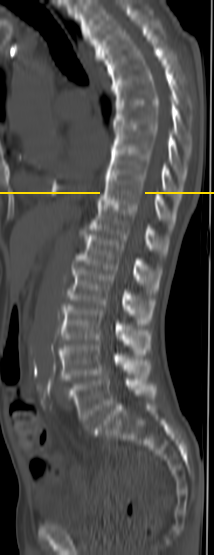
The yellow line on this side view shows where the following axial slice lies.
The slice is at T11.
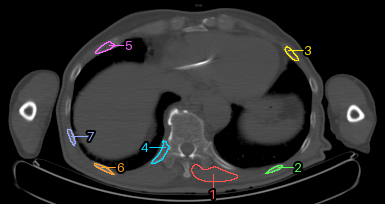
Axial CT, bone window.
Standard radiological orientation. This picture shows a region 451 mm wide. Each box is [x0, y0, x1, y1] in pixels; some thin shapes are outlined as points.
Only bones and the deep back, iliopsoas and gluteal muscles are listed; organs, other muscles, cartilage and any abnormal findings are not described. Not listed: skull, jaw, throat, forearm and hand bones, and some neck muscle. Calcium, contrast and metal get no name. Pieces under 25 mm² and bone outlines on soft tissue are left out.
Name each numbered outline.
1: left deep back muscles
2: left 10th rib
3: left 6th rib
4: right 11th rib
5: right 6th rib
6: right 10th rib
7: right 9th rib
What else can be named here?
Part of T10: [183, 162, 188, 174]
T11 vertebra: [163, 112, 210, 167]
Left 7th rib: [309, 78, 316, 92]
Left 8th rib: [310, 112, 314, 127]
Left 9th rib: [301, 138, 309, 151]
Left 11th rib: [206, 142, 234, 169]
Right 7th rib: [70, 65, 80, 81]
Right 8th rib: [66, 99, 70, 115]
Sternum: [185, 25, 204, 31]
Left humerus: [346, 104, 363, 122]
Right humerus: [19, 100, 36, 121]
Right deep back muscles: [136, 164, 180, 182]